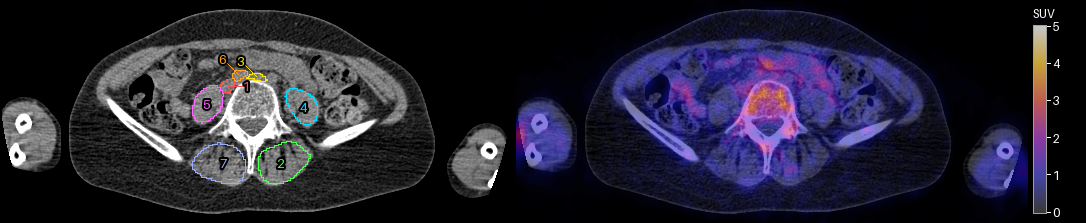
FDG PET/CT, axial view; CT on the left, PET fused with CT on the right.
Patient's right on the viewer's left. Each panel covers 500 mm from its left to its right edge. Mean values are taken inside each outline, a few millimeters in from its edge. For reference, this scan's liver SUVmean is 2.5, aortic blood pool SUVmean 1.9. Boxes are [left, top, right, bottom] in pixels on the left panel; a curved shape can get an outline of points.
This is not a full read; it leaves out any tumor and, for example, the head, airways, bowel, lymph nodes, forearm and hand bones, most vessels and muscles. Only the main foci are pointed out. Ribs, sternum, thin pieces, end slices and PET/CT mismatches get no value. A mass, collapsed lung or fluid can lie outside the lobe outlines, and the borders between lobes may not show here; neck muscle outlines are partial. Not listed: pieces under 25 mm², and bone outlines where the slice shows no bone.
Level of the iliac crests.
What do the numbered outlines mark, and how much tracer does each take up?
1: right iliac vein
2: left deep back muscles, SUVmean 0.8
3: left iliac vein
4: left psoas, SUVmean 0.9
5: right psoas, SUVmean 0.8
6: right iliac artery
7: right deep back muscles, SUVmean 0.8
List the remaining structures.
Left common iliac artery: [268, 73, 277, 83]
Left ilium: outline 372,119 376,121 353,138 330,147 320,146 326,137; SUVmean 1.0
Right ilium: outline 104,96 110,97 146,130 176,148 182,160 172,160 126,126; SUVmean 1.0
Vertebra: outline 250,80 267,84 274,91 280,120 290,129 262,141 254,154 251,172 248,171 247,149 233,133 210,133 222,119 236,88; SUVmean 2.4